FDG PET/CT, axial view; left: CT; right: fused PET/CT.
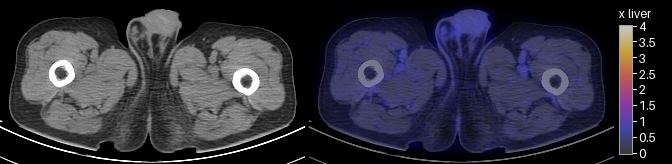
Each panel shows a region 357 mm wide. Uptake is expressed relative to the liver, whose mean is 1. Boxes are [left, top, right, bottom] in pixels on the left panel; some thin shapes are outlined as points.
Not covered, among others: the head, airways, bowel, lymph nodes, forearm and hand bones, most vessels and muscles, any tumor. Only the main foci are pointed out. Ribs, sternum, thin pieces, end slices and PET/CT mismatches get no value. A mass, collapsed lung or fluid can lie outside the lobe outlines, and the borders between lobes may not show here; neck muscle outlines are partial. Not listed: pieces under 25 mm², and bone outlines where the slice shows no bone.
Level of the upper thighs, below the pelvic bones.
Outlined structures:
Left gluteus maximus: [196, 106, 251, 137]; mean uptake 0.3 times the liver's
Right gluteus maximus: [45, 103, 98, 132]; mean uptake 0.3 times the liver's
Left femur: [233, 68, 259, 95]; mean uptake 0.2 times the liver's
Right femur: [49, 60, 74, 87]; mean uptake 0.3 times the liver's